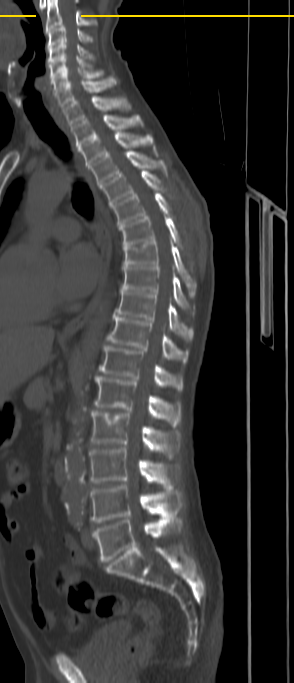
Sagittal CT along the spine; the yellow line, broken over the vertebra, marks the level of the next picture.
The line runs through the body of C2.
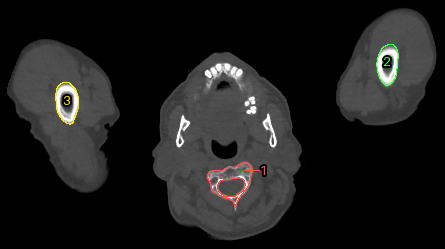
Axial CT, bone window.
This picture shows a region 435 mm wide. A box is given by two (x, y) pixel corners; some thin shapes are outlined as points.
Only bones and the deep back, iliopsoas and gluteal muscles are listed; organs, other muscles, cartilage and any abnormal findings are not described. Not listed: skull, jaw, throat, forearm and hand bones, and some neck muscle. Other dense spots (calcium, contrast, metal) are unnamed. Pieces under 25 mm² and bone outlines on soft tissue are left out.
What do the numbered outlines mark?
1: C2 vertebra
2: left humerus
3: right humerus